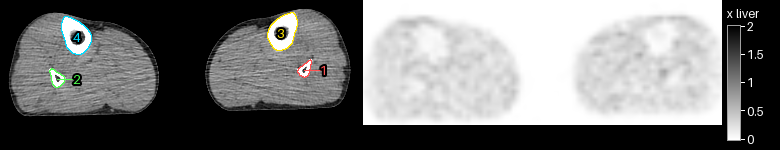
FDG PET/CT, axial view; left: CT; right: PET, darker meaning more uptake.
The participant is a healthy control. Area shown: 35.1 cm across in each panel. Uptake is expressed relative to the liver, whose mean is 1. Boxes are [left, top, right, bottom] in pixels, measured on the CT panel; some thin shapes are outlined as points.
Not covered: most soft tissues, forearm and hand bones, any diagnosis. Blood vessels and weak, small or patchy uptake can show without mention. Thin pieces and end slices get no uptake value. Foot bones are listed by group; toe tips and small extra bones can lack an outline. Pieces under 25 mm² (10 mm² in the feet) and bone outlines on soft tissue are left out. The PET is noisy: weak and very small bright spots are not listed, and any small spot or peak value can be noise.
The slice passes through the lower legs.
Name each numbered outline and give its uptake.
1: left fibula
2: right fibula
3: left tibia, mean uptake 0.3 times the liver's
4: right tibia, mean uptake 0.2 times the liver's